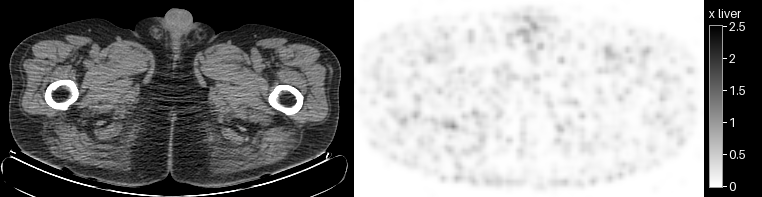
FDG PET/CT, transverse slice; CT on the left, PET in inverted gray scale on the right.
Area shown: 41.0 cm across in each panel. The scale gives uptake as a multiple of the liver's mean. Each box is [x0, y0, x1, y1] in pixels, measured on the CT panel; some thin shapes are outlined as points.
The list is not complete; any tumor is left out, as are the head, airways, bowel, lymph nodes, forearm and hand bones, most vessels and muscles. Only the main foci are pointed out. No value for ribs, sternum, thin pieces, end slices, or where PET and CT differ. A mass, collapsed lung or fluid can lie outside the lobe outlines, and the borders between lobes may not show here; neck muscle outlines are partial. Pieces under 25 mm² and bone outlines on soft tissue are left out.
Upper thighs.
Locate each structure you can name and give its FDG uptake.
Outlined structures:
Left gluteus maximus: [212, 127, 295, 170]; mean uptake 0.1 times the liver's
Right gluteus maximus: [47, 124, 127, 168]; mean uptake 0.2 times the liver's
Left femur: [268, 85, 302, 115]; mean uptake 0.1 times the liver's
Right femur: [45, 80, 78, 109]; mean uptake 0.2 times the liver's